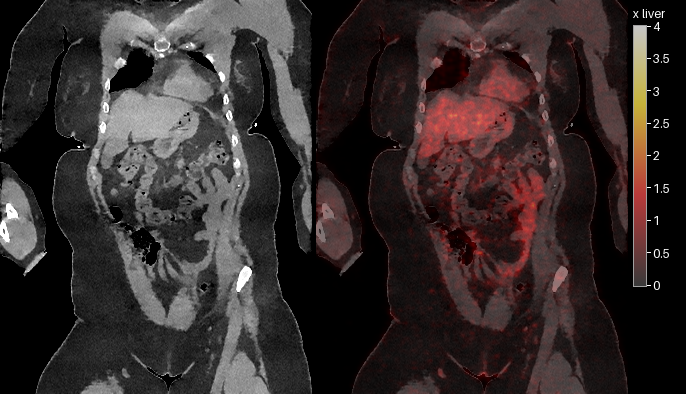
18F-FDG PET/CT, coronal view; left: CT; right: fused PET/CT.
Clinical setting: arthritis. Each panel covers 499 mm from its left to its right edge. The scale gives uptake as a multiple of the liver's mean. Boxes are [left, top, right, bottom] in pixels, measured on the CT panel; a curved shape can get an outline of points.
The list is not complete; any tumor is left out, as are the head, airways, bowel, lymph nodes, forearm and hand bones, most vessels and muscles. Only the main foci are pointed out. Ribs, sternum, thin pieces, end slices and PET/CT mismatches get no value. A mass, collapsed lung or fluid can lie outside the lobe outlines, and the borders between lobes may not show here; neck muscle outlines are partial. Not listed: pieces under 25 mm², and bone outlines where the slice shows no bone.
The plane lies in the front part of the trunk.
| Structure | Location | Uptake |
|---|---|---|
| gallbladder | [103, 159, 111, 167] | - |
| liver | [101, 90, 191, 164] | here 1.0 times the whole liver's mean |
| right middle lobe | [110, 65, 150, 90] | mean uptake 0.2 times the liver's |
| left upper lobe | outline 189,53 200,53 203,58 209,61 213,69 208,68 205,64 200,63 | - |
| right upper lobe | [126, 53, 151, 67] | - |
| stomach | [152, 109, 198, 157] | mean uptake 0.6 times the liver's |
| right ventricle | [163, 60, 209, 100] | mean uptake 0.8 times the liver's |
| left iliopsoas | [227, 296, 229, 315] | - |
| left ilium | [236, 265, 251, 290] | mean uptake 0.5 times the liver's |
| sternum | [155, 36, 168, 55] and [149, 26, 153, 30] | - |
| right ribs | [116, 58, 123, 65] and [105, 80, 109, 89] and [103, 103, 107, 112] and [99, 121, 104, 132] | - |
| left ribs | [206, 54, 213, 62] and [218, 71, 224, 82] and [224, 94, 228, 104] and [226, 110, 231, 119] and [232, 135, 236, 145] and [235, 159, 239, 165] | - |